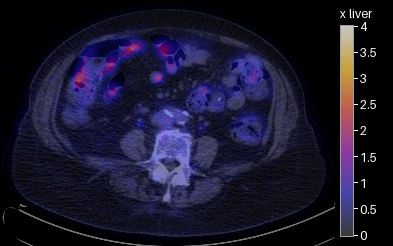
PET/CT with FDG, axial slice; PET fused with CT.
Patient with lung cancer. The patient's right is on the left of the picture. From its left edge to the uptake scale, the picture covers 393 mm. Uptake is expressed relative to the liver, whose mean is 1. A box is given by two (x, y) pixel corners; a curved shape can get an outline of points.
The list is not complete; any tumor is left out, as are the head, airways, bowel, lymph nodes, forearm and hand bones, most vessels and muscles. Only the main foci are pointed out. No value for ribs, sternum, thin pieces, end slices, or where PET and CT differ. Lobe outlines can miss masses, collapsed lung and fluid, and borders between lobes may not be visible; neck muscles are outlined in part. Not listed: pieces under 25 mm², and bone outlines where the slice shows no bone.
Abdomen.
| Structure | Location | Uptake |
|---|---|---|
| aorta | (176, 111)-(187, 122) | - |
| right common iliac artery | (165, 107)-(179, 117) | - |
| inferior vena cava | (155, 112)-(172, 126) | - |
| left deep back muscles | (173, 180)-(218, 206) | mean uptake 0.3 times the liver's |
| right deep back muscles | (111, 172)-(159, 201) | mean uptake 0.3 times the liver's |
| left psoas | (196, 136)-(215, 165) | mean uptake 0.3 times the liver's |
| right psoas | (121, 130)-(145, 159) | mean uptake 0.4 times the liver's |
| vertebrae (parts of two levels) | (138, 130)-(197, 184) and (155, 171)-(166, 182) and (172, 175)-(182, 185) and (163, 191)-(169, 200) | mean uptake 0.7 times the liver's |
Further areas of uptake in the abdomen or pelvis: (77, 76)-(81, 83); peak uptake 2.3 times the liver's mean.